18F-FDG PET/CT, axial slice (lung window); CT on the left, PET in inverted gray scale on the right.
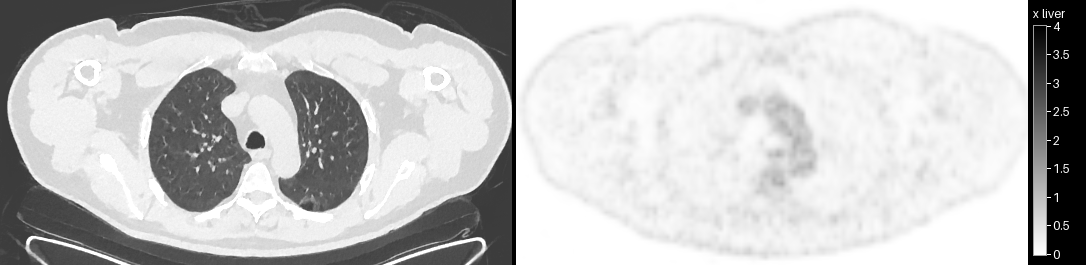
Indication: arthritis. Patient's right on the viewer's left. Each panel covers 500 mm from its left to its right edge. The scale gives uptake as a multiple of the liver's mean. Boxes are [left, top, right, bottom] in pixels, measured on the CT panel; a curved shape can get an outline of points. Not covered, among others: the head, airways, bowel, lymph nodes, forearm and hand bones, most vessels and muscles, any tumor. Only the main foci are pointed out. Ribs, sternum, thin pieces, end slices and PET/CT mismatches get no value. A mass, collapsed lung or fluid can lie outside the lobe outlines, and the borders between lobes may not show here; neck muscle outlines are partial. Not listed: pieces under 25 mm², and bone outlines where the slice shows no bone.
The slice passes through the chest.
Anatomy and uptake:
Left lower lobe: [279, 177, 355, 211]; mean uptake 0.2 times the liver's
Left upper lobe: [285, 68, 369, 188]; mean uptake 0.2 times the liver's
Right upper lobe: [147, 66, 249, 211]; mean uptake 0.2 times the liver's
Aorta: [249, 94, 300, 177]; mean uptake 0.9 times the liver's
Left deep back muscles: [261, 210, 296, 231]; mean uptake 0.4 times the liver's
Right deep back muscles: [218, 209, 251, 229]; mean uptake 0.4 times the liver's
Left humerus: [424, 66, 450, 88]; mean uptake 0.1 times the liver's
Right humerus: [73, 59, 100, 84]; mean uptake 0.1 times the liver's
Left scapula: outline 405,162 412,163 412,173 406,180 401,180 393,186 386,202 377,213 367,217 367,212 384,202 398,176 399,169
Right scapula: outline 101,155 109,155 112,158 132,204 142,216 138,217 132,213 123,186 112,174 104,170 100,162
Sternum: [238, 53, 275, 69]
Vertebrae (parts of two levels): [241, 165, 274, 191] and [238, 198, 249, 204] and [264, 200, 274, 204] and [236, 201, 275, 223]; mean uptake 0.9 times the liver's
Right ribs: [180, 56, 211, 77] and [141, 115, 150, 146] and [149, 180, 166, 205] and [197, 205, 228, 220]
Left ribs: [306, 61, 333, 77] and [361, 101, 374, 132] and [360, 164, 373, 194] and [286, 205, 330, 220]